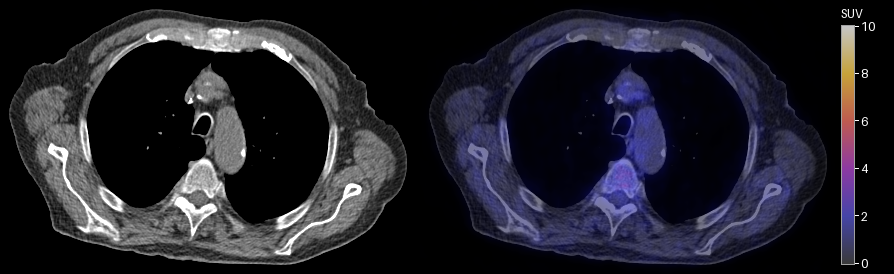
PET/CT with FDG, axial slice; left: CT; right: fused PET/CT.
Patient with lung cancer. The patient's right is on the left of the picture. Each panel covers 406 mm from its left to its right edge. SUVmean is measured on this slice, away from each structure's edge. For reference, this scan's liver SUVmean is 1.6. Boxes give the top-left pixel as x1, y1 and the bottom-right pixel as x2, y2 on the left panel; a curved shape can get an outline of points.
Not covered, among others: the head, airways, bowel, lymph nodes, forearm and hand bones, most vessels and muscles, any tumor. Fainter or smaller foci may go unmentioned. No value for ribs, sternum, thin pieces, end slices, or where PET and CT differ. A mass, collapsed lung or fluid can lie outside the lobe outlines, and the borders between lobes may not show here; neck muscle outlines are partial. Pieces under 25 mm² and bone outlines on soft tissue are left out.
Thoracic level.
Anatomy and uptake:
- Lower lobe of the left lung: outline 229,196 246,206 267,213 270,217 256,222 246,219 232,205
- Upper lobe of the left lung: x1=212 y1=52 x2=327 y2=215; mean SUV 0.2, well below the liver
- Upper lobe of the right lung: x1=88 y1=41 x2=211 y2=206; mean SUV 0.2, well below the liver
- Aorta: x1=217 y1=123 x2=242 y2=171; mean SUV 1.4, similar to the liver
- Left paraspinal muscles: x1=200 y1=218 x2=230 y2=242; mean SUV 0.8
- Right paraspinal muscles: x1=160 y1=213 x2=188 y2=235; mean SUV 0.9
- Left scapula: outline 350,183 358,185 361,188 360,192 346,198 332,219 305,229 293,241 289,253 277,252 309,224 328,219 335,212 345,187
- Right scapula: outline 50,144 67,151 65,175 71,187 94,212 112,225 112,230 83,229 88,224 85,208 65,181 63,163 48,151; mean SUV 0.9
- Sternum: x1=198 y1=29 x2=236 y2=51
- Vertebra: x1=183 y1=159 x2=217 y2=197 and outline 178,200 187,201 195,209 213,204 216,211 206,215 192,234 188,215 175,203; mean SUV 2.0
- Right ribs: x1=111 y1=35 x2=156 y2=66 and x1=80 y1=121 x2=90 y2=162 and x1=100 y1=187 x2=122 y2=211
- Left ribs: outline 263,43 279,47 285,55 290,53 291,57 310,76 316,88 293,65 275,54 267,46 263,46 and x1=325 y1=126 x2=336 y2=177 and x1=277 y1=204 x2=308 y2=228